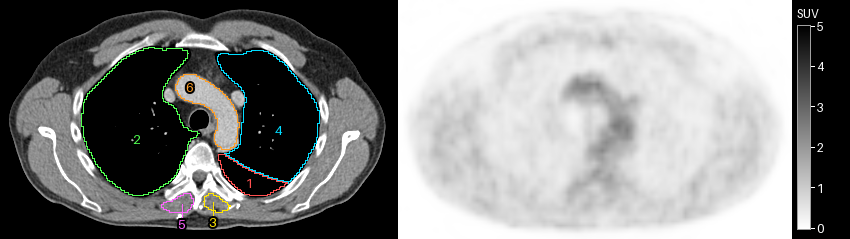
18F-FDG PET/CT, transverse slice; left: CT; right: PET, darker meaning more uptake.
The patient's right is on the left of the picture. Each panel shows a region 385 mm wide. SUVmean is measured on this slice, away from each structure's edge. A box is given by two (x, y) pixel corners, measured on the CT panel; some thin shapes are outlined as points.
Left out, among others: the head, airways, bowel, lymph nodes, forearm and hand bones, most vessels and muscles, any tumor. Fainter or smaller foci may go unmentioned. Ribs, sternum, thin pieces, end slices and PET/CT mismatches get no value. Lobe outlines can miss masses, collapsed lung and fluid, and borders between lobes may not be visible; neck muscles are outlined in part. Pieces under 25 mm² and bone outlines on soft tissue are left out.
The slice passes through the chest.
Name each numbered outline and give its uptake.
1: left lower lobe, SUVmean 0.6
2: right upper lobe, SUVmean 0.5
3: left deep back muscles, SUVmean 1.1
4: left upper lobe, SUVmean 0.5
5: right deep back muscles, SUVmean 1.0
6: aorta, SUVmean 1.9
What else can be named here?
Left scapula: outline (348, 131) (357, 131) (358, 136) (346, 144) (344, 153) (330, 177) (313, 193) (307, 207) (293, 210) (298, 204) (305, 202) (329, 174) (340, 156) (342, 136)
Right scapula: outline (40, 127) (47, 127) (54, 131) (55, 152) (63, 171) (90, 201) (99, 206) (99, 210) (82, 204) (81, 193) (60, 171) (54, 155) (53, 141) (39, 131)
Sternum: (179, 34)-(225, 50)
Vertebrae (parts of two levels): (186, 142)-(214, 170) and outline (188, 168) (193, 170) (191, 171) (191, 180) (194, 184) (194, 190) (183, 190) (168, 200) (166, 193) (186, 178) and (203, 174)-(231, 200) and (194, 191)-(203, 207); SUVmean 1.8
Right ribs: (111, 44)-(139, 66) and (74, 91)-(82, 113) and (71, 124)-(80, 141) and (78, 151)-(93, 175) and (172, 165)-(185, 185)
Left ribs: (261, 44)-(293, 70) and (320, 98)-(327, 121) and (315, 134)-(325, 155) and outline (216, 168) (219, 169) (221, 176) (230, 185) (244, 195) (244, 198) (240, 200) (234, 198) (220, 185) (214, 177) and (264, 170)-(307, 201)